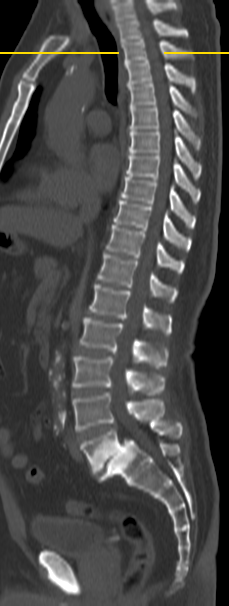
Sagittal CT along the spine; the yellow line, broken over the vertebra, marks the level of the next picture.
Level: T3.
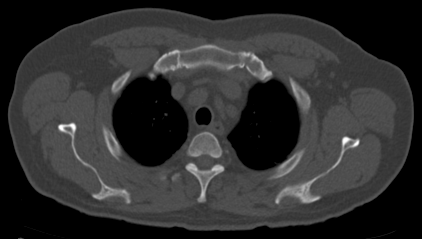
Transverse CT slice, bone window.
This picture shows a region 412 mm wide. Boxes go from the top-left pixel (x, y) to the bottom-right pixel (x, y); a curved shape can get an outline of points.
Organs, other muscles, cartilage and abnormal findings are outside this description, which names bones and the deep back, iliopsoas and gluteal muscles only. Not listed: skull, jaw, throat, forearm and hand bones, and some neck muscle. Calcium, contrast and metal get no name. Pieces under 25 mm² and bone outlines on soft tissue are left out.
| Structure | Location |
|---|---|
| T3 vertebra | (188, 132) to (221, 157) and outline (188, 164) (195, 165) (199, 170) (210, 170) (214, 165) (221, 165) (224, 169) (207, 182) (204, 201) (197, 200) (202, 187) (199, 179) (185, 168) |
| left 1st rib | (251, 58) to (272, 80) |
| left 2nd rib | (291, 79) to (310, 112) |
| left 3rd rib | outline (300, 150) (302, 150) (301, 157) (289, 172) (279, 177) (268, 178) (276, 172) (279, 165) (292, 158) |
| right 1st rib | (150, 58) to (164, 78) |
| right 2nd rib | (111, 72) to (128, 94) |
| right 3rd rib | (103, 127) to (121, 160) |
| left scapula | outline (343, 136) (357, 138) (359, 143) (347, 149) (339, 162) (312, 184) (312, 191) (320, 196) (318, 199) (303, 202) (285, 195) (275, 201) (285, 185) (310, 179) (330, 167) (338, 157) |
| right scapula | outline (71, 122) (76, 125) (74, 144) (78, 155) (96, 170) (107, 185) (125, 188) (130, 194) (130, 201) (118, 195) (100, 199) (92, 195) (100, 188) (96, 174) (77, 158) (71, 137) (58, 128) (60, 124) |
| left deep back muscles | (210, 176) to (239, 201) |
| right deep back muscles | (166, 175) to (198, 200) |